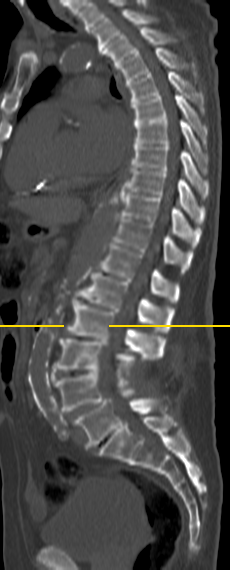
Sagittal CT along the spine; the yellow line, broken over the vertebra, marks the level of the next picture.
The line crosses the L2 vertebral body.
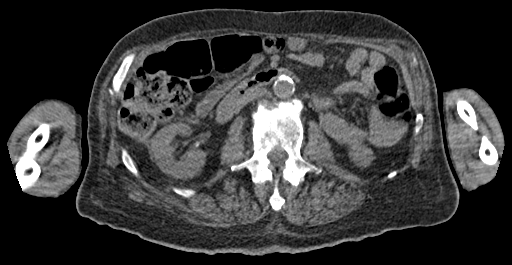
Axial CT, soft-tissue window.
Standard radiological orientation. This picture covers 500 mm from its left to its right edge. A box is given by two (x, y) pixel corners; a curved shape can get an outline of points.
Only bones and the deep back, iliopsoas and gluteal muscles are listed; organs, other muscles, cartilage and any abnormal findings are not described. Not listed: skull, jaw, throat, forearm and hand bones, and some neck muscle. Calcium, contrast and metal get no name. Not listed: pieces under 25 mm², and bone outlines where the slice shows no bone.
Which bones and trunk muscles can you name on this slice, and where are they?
[{"structure": "part of L1", "location": "(269, 191)-(283, 208) and (261, 166)-(270, 181) and (284, 168)-(294, 182)"}, {"structure": "L2", "location": "(232, 105)-(319, 184)"}, {"structure": "left paraspinal muscles", "location": "(286, 176)-(354, 224)"}, {"structure": "right paraspinal muscles", "location": "(198, 176)-(267, 222)"}, {"structure": "left psoas muscle", "location": "(306, 122)-(331, 161)"}, {"structure": "right psoas muscle", "location": "(221, 119)-(243, 161)"}, {"structure": "right ribs", "location": "(114, 72)-(123, 88) and (123, 149)-(136, 173) and (174, 188)-(193, 195)"}, {"structure": "left ribs", "location": "(417, 115)-(422, 121) and (389, 172)-(396, 176)"}]